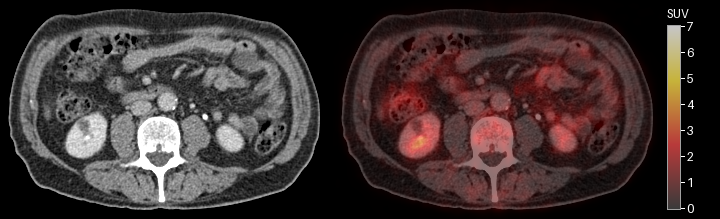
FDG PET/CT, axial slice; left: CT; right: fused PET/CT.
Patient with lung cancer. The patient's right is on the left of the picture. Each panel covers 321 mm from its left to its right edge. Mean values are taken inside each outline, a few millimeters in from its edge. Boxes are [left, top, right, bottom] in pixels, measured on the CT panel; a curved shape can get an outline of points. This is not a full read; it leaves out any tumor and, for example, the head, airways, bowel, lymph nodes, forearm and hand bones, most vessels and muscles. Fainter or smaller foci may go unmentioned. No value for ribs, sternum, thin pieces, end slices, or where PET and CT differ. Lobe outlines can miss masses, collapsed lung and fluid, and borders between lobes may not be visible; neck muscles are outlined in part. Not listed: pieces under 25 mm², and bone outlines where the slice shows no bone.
The slice passes through the abdomen.
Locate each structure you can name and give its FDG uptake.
[{"structure": "left kidney", "location": "[217, 125, 242, 152]", "uptake": "SUVmean about 1.9"}, {"structure": "right kidney", "location": "[66, 113, 107, 156]", "uptake": "SUVmean about 2.1"}, {"structure": "liver", "location": "[45, 106, 48, 116]"}, {"structure": "aorta", "location": "[157, 93, 176, 110]", "uptake": "SUVmean about 0.9"}, {"structure": "inferior vena cava", "location": "[131, 100, 150, 115]", "uptake": "SUVmean about 1.1"}, {"structure": "left deep back muscles", "location": "[166, 168, 228, 199]", "uptake": "SUVmean about 0.6"}, {"structure": "right deep back muscles", "location": "[89, 171, 156, 199]", "uptake": "SUVmean about 0.7"}, {"structure": "left psoas", "location": "[182, 117, 208, 155]", "uptake": "SUVmean about 0.5"}, {"structure": "right psoas", "location": "[111, 114, 133, 156]", "uptake": "SUVmean about 0.5"}, {"structure": "vertebra", "location": "[131, 117, 184, 201]", "uptake": "SUVmean about 1.7"}]